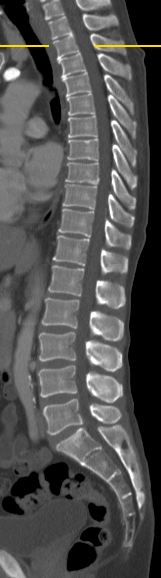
Sagittal CT along the spine; the yellow line, broken over the vertebra, marks the level of the next picture.
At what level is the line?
The line crosses the T3 vertebral body.
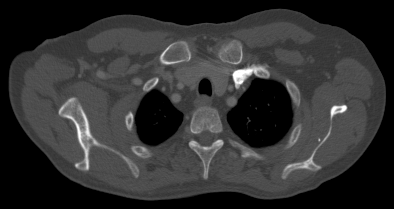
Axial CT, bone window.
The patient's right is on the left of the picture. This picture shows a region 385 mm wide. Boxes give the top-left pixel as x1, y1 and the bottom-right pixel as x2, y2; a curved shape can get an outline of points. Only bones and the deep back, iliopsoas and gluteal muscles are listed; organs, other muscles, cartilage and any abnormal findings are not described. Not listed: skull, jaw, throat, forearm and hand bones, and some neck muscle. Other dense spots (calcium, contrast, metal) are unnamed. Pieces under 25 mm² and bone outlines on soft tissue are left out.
[{"structure": "T3 vertebra", "location": "x1=190 y1=107 x2=222 y2=133 and outline 190,141 198,143 202,148 209,148 213,143 222,143 210,160 205,179 203,161 190,147"}, {"structure": "part of T4", "location": "x1=228 y1=152 x2=236 y2=157"}, {"structure": "left 1st rib", "location": "x1=251 y1=63 x2=269 y2=76"}, {"structure": "left 2nd rib", "location": "x1=286 y1=78 x2=299 y2=103"}, {"structure": "left 3rd rib", "location": "x1=288 y1=123 x2=301 y2=147"}, {"structure": "left 4th rib", "location": "x1=228 y1=139 x2=264 y2=159"}, {"structure": "right 1st rib", "location": "x1=143 y1=77 x2=158 y2=90"}, {"structure": "right 2nd rib", "location": "x1=125 y1=111 x2=132 y2=128"}, {"structure": "right 3rd rib", "location": "x1=131 y1=146 x2=149 y2=157"}, {"structure": "left clavicle", "location": "x1=217 y1=41 x2=242 y2=64"}, {"structure": "right clavicle", "location": "x1=159 y1=42 x2=190 y2=64"}, {"structure": "left scapula", "location": "outline 340,104 344,104 346,110 333,117 328,137 313,156 319,168 298,169 284,177 282,173 288,164 301,162 310,156 319,139 329,129 331,107"}, {"structure": "right scapula", "location": "outline 70,97 79,101 93,136 128,157 137,168 136,176 118,154 101,147 91,150 88,170 76,167 75,164 83,158 76,128 58,112"}, {"structure": "left deep back muscles", "location": "x1=213 y1=154 x2=242 y2=177"}, {"structure": "right deep back muscles", "location": "x1=168 y1=152 x2=201 y2=176"}]